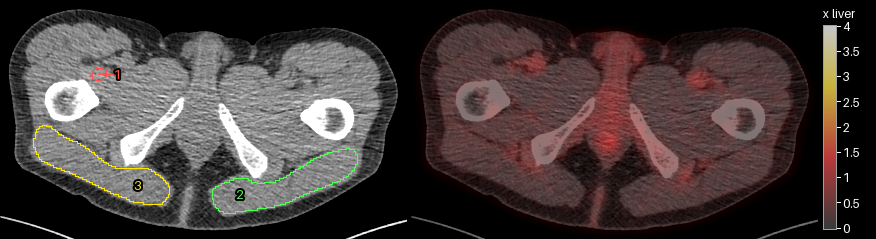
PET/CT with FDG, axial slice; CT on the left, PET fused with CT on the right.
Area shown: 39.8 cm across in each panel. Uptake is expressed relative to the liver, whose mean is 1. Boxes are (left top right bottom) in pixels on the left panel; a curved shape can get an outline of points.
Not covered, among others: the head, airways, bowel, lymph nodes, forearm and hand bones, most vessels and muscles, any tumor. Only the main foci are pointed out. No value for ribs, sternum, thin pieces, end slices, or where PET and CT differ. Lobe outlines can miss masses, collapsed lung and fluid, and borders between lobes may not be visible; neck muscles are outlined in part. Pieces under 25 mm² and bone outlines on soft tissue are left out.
Pelvis.
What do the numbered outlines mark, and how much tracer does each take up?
1: right iliopsoas
2: left gluteus maximus, mean uptake 0.3 times the liver's
3: right gluteus maximus, mean uptake 0.3 times the liver's
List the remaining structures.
Left inferior pubic (ischiopubic) ramus and ischium: outline 219,103 228,109 245,139 265,155 266,168 260,176 253,177 241,161 219,117; mean uptake 0.6 times the liver's
Right inferior pubic (ischiopubic) ramus and ischium: outline 179,98 183,98 182,108 155,135 142,159 137,164 126,164 121,153 122,138 154,125; mean uptake 0.4 times the liver's
Left femur: (301 98 353 140); mean uptake 0.2 times the liver's
Right femur: (44 79 98 121); mean uptake 0.2 times the liver's